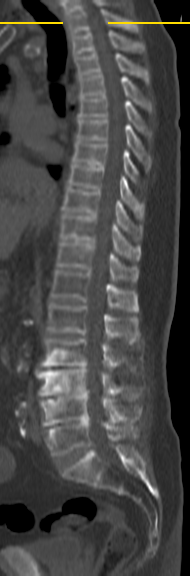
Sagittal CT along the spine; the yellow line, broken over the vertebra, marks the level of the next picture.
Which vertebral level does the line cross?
The line crosses the T1 vertebral body.
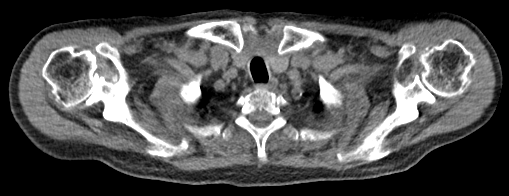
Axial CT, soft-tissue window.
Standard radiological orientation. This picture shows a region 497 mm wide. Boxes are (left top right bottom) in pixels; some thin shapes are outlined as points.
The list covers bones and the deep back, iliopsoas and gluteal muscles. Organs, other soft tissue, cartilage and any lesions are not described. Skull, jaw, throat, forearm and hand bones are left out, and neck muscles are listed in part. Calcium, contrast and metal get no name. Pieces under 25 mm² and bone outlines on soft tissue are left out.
[{"structure": "T1 vertebra", "location": "(241 89 279 113) and outline 238,117 244,117 255,128 265,128 277,119 285,120 284,125 267,135 264,142 265,159 258,156 254,135 235,122"}, {"structure": "part of T2", "location": "(285 126 297 138) and (223 131 230 136)"}, {"structure": "left 1st rib", "location": "(320 78 339 105)"}, {"structure": "left 2nd rib", "location": "(299 130 328 139)"}, {"structure": "right 1st rib", "location": "(181 83 199 102)"}, {"structure": "right 2nd rib", "location": "(195 125 221 134)"}, {"structure": "sternum", "location": "(242 25 254 31)"}, {"structure": "left clavicle", "location": "(278 26 322 53)"}, {"structure": "right clavicle", "location": "(189 21 243 51)"}, {"structure": "left humerus", "location": "(421 40 473 96)"}, {"structure": "right humerus", "location": "(43 47 98 106)"}, {"structure": "left scapula", "location": "outline 416,75 435,100 432,103 420,102 415,118 387,133 383,138 386,144 381,149 387,152 384,155 374,159 358,156 357,150 374,128 395,112 396,84 406,85 and (401 46 414 57)"}, {"structure": "right scapula", "location": "outline 101,43 115,51 123,70 128,87 124,101 132,119 145,132 170,145 174,149 170,156 152,153 154,144 143,135 120,121 107,119 101,102 84,103 99,76 111,79 119,75 114,62 97,51"}, {"structure": "left deep back muscles", "location": "(268 132 296 158)"}, {"structure": "right deep back muscles", "location": "(221 129 253 158)"}]